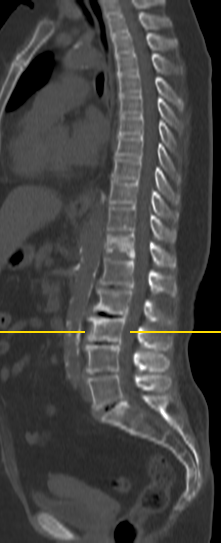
The yellow line on this side view shows where the following axial slice lies.
The slice is at L3.
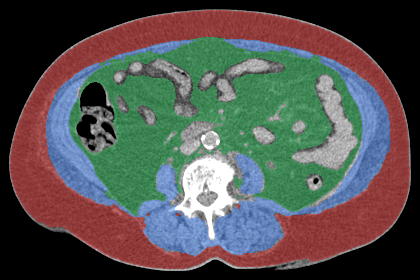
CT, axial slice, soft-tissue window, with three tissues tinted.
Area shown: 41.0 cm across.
Body composition at L3:
Green: visceral fat, 236 cm²
Blue: skeletal muscle, 152 cm²
Red: subcutaneous fat, 270 cm²